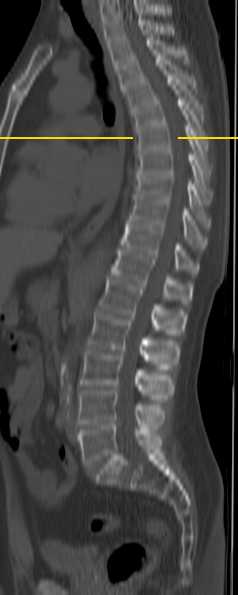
Sagittal CT along the spine; the yellow line, broken over the vertebra, marks the level of the next picture.
Level: T7.
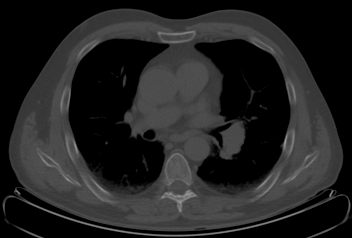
CT, axial slice, bone window.
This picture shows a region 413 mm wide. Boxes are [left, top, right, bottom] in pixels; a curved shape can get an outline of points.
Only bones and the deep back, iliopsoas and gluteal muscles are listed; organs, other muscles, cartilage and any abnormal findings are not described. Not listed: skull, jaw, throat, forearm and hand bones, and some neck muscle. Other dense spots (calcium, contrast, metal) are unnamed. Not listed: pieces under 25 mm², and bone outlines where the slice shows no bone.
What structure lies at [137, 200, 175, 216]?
Right paraspinal muscles.
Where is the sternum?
At [158, 30, 196, 43].
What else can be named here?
Right rib 7: outline 83,178 89,185 92,183 92,180 110,195 110,200 115,202 100,199 88,187
Left rib 4: [253, 39, 274, 53]
Left rib 7: outline 273,173 279,174 271,187 258,198 250,201 257,194 255,191 256,188
Left paraspinal muscles: [185, 200, 216, 215]
Right rib 4: [78, 41, 96, 58]
Right rib 5: [60, 88, 69, 112]
Right scapula: outline 37,149 55,161 66,174 79,184 70,182 55,167 47,165 39,156
Left scapula: outline 316,151 317,155 306,167 300,170 291,180 283,183 303,163 308,155
T7: [165, 153, 191, 184] and [160, 191, 195, 202]
Right rib 6: [66, 137, 78, 161]
Left rib 6: [283, 131, 294, 155]
Left rib 5: [287, 82, 295, 103]
Part of T6: [177, 203, 181, 211]